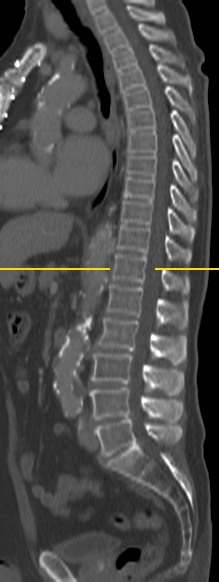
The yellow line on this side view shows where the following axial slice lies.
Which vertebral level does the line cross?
The slice is at T12.
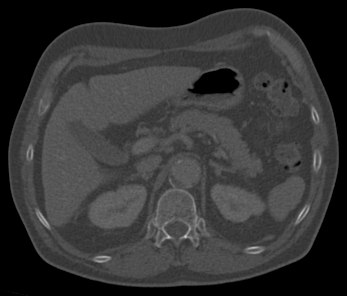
Transverse CT slice, bone window.
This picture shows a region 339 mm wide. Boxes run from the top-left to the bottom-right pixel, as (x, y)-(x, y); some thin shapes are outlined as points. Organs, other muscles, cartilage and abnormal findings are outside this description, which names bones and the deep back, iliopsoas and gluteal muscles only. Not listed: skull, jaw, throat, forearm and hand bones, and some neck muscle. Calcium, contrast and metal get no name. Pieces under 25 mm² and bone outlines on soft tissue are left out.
| Structure | Location |
|---|---|
| T12 | (154, 189)-(200, 247) |
| left rib 8 | (311, 105)-(318, 122) |
| left rib 9 | (313, 149)-(320, 170) |
| left rib 10 | (296, 205)-(309, 222) |
| left rib 11 | (245, 246)-(264, 253) |
| left rib 12 | (198, 219)-(208, 234) |
| right rib 8 | (39, 100)-(47, 113) |
| right rib 9 | (27, 145)-(32, 159) |
| right rib 10 | (34, 208)-(49, 228) |
| right rib 11 | (93, 255)-(109, 262) |
| right rib 12 | (147, 222)-(154, 236) |
| left paraspinal muscles | (182, 243)-(247, 270) |
| right paraspinal muscles | (113, 245)-(172, 273) |